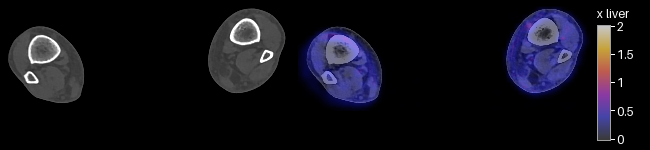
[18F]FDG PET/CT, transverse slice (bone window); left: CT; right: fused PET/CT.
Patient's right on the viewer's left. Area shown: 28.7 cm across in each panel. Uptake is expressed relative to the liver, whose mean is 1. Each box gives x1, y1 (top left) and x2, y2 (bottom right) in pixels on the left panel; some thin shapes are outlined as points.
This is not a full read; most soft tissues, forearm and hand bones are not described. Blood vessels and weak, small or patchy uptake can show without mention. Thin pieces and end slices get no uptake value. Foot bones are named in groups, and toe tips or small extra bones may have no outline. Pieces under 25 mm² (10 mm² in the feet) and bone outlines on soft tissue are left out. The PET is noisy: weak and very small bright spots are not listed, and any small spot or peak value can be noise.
Lower legs.
Outlined structures:
- Left fibula: x1=260 y1=50 x2=273 y2=62
- Right fibula: x1=23 y1=71 x2=38 y2=82
- Left tibia: x1=229 y1=17 x2=260 y2=44; mean uptake 0.1 times the liver's
- Right tibia: x1=28 y1=34 x2=61 y2=62; mean uptake 0.2 times the liver's